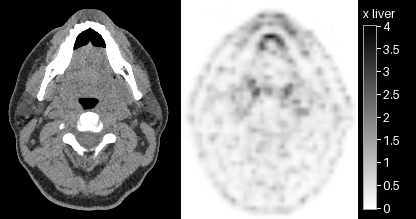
18F-FDG PET/CT, axial slice; left: CT; right: PET, darker meaning more uptake.
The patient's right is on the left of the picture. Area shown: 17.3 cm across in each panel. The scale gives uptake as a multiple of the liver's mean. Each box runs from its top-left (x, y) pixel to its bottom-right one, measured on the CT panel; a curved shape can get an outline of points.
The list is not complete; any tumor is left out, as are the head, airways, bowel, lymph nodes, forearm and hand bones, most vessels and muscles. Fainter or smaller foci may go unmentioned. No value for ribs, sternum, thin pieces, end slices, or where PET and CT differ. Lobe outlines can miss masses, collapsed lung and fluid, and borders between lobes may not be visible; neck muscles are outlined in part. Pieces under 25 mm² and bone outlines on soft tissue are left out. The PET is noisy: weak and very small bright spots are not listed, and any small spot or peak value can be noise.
Level of the upper cervical spine.
Structures:
- Cervical vertebrae (parts of two levels): (81, 112) to (97, 122) and (84, 125) to (92, 130) and (105, 134) to (114, 141) and (64, 135) to (83, 153) and (96, 137) to (112, 153)
There is a focus of increased uptake at the level of the upper neck, over 4 cm in front of the spine, near the midline (peak uptake 3.7 times the liver's mean), at (77, 33) to (105, 50). A focus of increased uptake lies at the level of the upper neck, right of the midline, in front of the spine, at (66, 79) to (90, 99); peak uptake 2.5 times the liver's mean. There is a focus of increased uptake at the level of the upper neck, left of the midline, in front of the spine (peak uptake 2.4 times the liver's mean), at (100, 83) to (112, 98). Focal uptake at the level of the upper neck, over 4 cm in front of the spine, at (92, 14) to (115, 36): peak uptake 2.3 times the liver's mean. There is a focus of increased uptake at the level of the upper neck, over 4 cm in front of the spine (peak uptake 2.0 times the liver's mean), at (70, 22) to (81, 31).